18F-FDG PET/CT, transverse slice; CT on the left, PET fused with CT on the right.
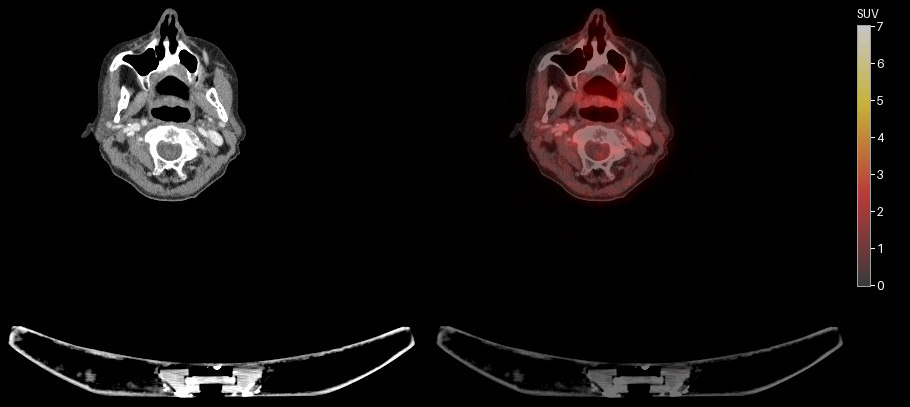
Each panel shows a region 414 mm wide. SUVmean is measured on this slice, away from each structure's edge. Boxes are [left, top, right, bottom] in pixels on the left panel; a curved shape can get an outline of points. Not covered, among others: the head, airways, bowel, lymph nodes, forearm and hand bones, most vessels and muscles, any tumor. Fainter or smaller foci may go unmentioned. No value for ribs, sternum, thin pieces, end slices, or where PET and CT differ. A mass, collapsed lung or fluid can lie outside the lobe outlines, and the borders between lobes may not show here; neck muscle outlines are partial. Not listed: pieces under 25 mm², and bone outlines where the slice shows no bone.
Level of the upper cervical spine.
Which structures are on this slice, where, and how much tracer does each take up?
Outlined structures:
- Cervical vertebra: [146, 126, 203, 179]; mean SUV 0.9